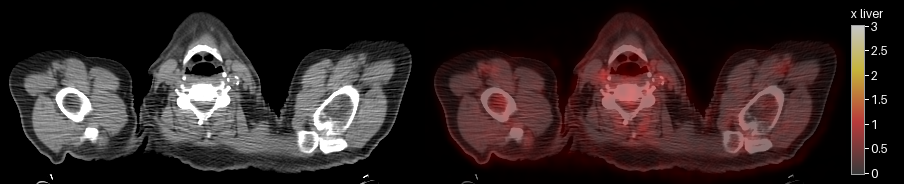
[18F]FDG PET/CT, transverse slice; left: CT; right: fused PET/CT.
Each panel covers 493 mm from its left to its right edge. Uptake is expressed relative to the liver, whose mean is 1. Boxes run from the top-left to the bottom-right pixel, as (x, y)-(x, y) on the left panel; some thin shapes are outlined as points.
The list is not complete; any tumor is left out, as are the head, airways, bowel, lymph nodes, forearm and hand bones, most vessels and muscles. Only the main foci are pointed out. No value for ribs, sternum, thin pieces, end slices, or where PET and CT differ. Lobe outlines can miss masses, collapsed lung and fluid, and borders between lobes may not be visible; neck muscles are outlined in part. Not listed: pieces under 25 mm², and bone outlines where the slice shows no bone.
The slice passes through the middle of the neck.
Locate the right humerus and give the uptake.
At (56, 88)-(90, 121); mean uptake 0.6 times the liver's.
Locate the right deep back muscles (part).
At (181, 125)-(191, 133).
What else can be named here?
Left clavicle: (298, 131)-(317, 151); mean uptake 0.4 times the liver's
Left deep back muscles (part): (213, 116)-(229, 137)
Left scapula: (317, 133)-(346, 152); mean uptake 0.3 times the liver's
Left humerus: (313, 86)-(357, 136); mean uptake 0.3 times the liver's
Cervical vertebra: (175, 83)-(229, 124); mean uptake 0.7 times the liver's
Right scapula: (83, 128)-(97, 140)